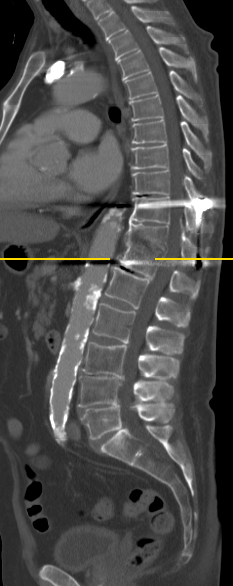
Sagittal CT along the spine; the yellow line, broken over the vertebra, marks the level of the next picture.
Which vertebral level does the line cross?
The line crosses the T12 vertebral body.
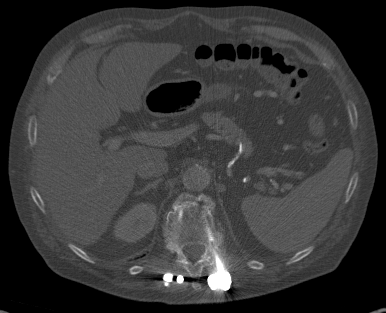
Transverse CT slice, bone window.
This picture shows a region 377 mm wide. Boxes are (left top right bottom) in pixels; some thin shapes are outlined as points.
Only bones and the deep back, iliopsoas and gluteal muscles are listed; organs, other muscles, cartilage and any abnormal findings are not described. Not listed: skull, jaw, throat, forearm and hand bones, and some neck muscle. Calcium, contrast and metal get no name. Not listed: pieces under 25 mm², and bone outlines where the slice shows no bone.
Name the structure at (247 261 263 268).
Left 11th rib.
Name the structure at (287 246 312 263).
Left 10th rib.
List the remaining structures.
Left 8th rib: (347 101 357 128)
Right 11th rib: (129 266 142 274)
Left 9th rib: (346 173 357 202)
Left deep back muscles: (229 264 248 278)
Right deep back muscles: (131 266 167 288)
Right 7th rib: (47 72 57 82)
Right 10th rib: (69 244 94 263)
Right 9th rib: (30 187 45 212)
T12 vertebra: (164 195 218 262) and (203 247 211 259)
Right 8th rib: (29 116 35 145)
Part of T11: (183 258 211 287)